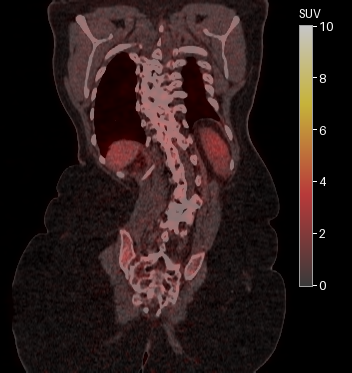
FDG PET/CT, coronal reformat; PET fused with CT.
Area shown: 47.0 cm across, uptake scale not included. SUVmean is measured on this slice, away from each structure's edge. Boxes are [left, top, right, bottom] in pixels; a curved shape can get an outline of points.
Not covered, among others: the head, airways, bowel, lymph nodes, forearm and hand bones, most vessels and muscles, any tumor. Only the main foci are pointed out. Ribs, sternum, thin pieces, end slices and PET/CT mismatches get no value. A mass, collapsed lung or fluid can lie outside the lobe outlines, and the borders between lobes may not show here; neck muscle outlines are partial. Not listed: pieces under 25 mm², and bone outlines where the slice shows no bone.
The plane lies in the back part of the trunk.
Anatomy and uptake:
Left kidney: [199, 127, 228, 175]; SUVmean 2.1, similar to the liver
Liver: [106, 141, 139, 170]; SUVmean 2.1
Left lower lobe: [181, 58, 218, 126]; SUVmean 0.8, well below the liver
Right lower lobe: [95, 62, 145, 153]; SUVmean 0.7, well below the liver
Right upper lobe: [105, 52, 131, 72]
Left deep back muscles: [170, 212, 216, 260] and [162, 19, 181, 61]; SUVmean 0.7
Right deep back muscles: [126, 169, 170, 252] and [137, 22, 156, 55]; SUVmean 0.7
Left gluteus maximus: outline 201,272 204,274 202,282 195,289 186,314 174,326 174,333 180,347 179,351 172,344 167,328 172,323 172,313 182,303 182,291 185,287 189,287
Right gluteus maximus: [101, 247, 134, 323]; SUVmean 0.6
Right gluteus medius: [114, 240, 118, 248]
Left ilium: [184, 251, 203, 278]; SUVmean 1.4
Right ilium: [119, 229, 134, 273]; SUVmean 1.9
Sacrum and coccyx: [128, 244, 180, 320]; SUVmean 1.1
Left scapula: outline 234,17 237,17 237,18 238,19 238,20 237,21 237,23 236,24 236,25 234,25 233,26 231,31 230,31 229,32 229,33 228,33 227,34 227,36 223,43 223,55 225,58 225,61 226,62 226,66 227,67 227,76 225,76 225,73 224,72 224,60 222,57 222,47 221,46 221,41 220,40 220,39 219,38 217,38 217,37 216,36 213,36 212,35 206,35 206,34 205,33 204,33 204,32 205,31 205,30 206,30 206,31 207,32 208,32 208,33 209,34 212,34 212,35 213,36 222,36 223,35 223,34 225,34 226,33 226,32 227,31 231,22 233,20
Right scapula: outline 77,15 81,15 83,17 89,33 96,39 104,39 105,37 106,39 109,34 111,34 112,36 111,38 107,38 106,40 102,40 101,42 99,42 94,49 87,73 86,87 88,93 86,96 84,95 85,75 88,65 88,58 93,45 91,39 88,38 81,26 77,23; SUVmean 1.1
Vertebrae (parts of 15 levels): [159, 26, 162, 31] and [157, 39, 160, 46] and [152, 49, 161, 59] and [172, 49, 176, 55] and [138, 56, 162, 74] and [166, 60, 173, 68] and [140, 71, 169, 87] and [140, 84, 148, 102] and [150, 86, 170, 100] and [140, 96, 171, 119] and [146, 107, 174, 134] and [152, 120, 179, 147] and [177, 135, 188, 147] and [162, 144, 178, 164] and [190, 154, 195, 164] and [168, 163, 183, 179] and [196, 174, 200, 185] and [170, 176, 186, 200] and [172, 189, 176, 198] and [172, 195, 202, 220] and [159, 201, 178, 233] and [187, 214, 193, 224] and [180, 231, 183, 235] and [161, 231, 167, 241]; SUVmean 1.4
Right ribs: outline 118,45 130,46 128,46 127,48 123,48 122,50 116,51 115,53 112,53 105,59 107,52 111,51 and [130, 52, 137, 63] and [135, 66, 139, 74] and [95, 67, 104, 81] and [135, 82, 138, 91] and [91, 88, 95, 100] and [135, 101, 139, 111] and [90, 109, 92, 119] and [141, 120, 145, 126] and [91, 135, 94, 145] and [146, 137, 149, 145] and [99, 156, 104, 162] and [142, 165, 153, 179] and [116, 172, 122, 177]
Left ribs: [178, 47, 206, 55] and [174, 60, 183, 66] and [199, 62, 210, 70] and [171, 71, 180, 78] and [203, 75, 212, 83] and [170, 81, 180, 87] and [205, 86, 212, 96] and [172, 90, 185, 96] and [209, 99, 217, 110] and [175, 105, 185, 111] and [182, 120, 187, 126] and [226, 126, 231, 138] and [188, 137, 191, 143] and [231, 159, 233, 168]